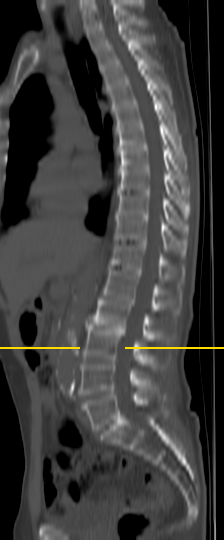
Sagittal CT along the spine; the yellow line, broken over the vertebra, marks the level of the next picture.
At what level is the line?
The slice is at L3.
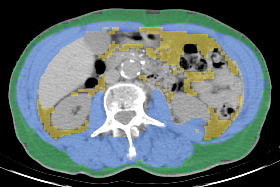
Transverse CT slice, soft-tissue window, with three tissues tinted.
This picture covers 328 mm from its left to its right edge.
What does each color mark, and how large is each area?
Blue: skeletal muscle, 156 cm²
Yellow: visceral fat, 51 cm²
Green: subcutaneous fat, 94 cm²